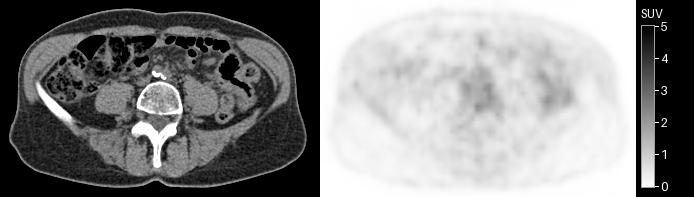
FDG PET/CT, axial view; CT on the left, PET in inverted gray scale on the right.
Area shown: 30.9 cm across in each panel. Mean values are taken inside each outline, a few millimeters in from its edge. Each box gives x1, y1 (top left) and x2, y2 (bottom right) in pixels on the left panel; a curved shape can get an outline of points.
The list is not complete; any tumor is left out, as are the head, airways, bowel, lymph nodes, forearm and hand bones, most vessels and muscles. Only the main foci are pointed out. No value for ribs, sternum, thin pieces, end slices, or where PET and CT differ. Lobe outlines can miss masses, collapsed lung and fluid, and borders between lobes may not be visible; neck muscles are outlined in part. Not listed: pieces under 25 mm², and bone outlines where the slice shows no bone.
Level of the iliac crests.
| Structure | Location | Uptake |
|---|---|---|
| left common iliac artery | x1=162 y1=69 x2=171 y2=78 | - |
| right common iliac artery | x1=152 y1=67 x2=161 y2=77 | - |
| left paraspinal muscles | x1=165 y1=133 x2=221 y2=174 | mean SUV 0.6 |
| right paraspinal muscles | x1=90 y1=132 x2=151 y2=172 | mean SUV 0.6 |
| left psoas muscle | x1=184 y1=78 x2=215 y2=115 | mean SUV 0.7 |
| right psoas muscle | x1=95 y1=82 x2=131 y2=114 | mean SUV 0.6 |
| right iliac bone | outline 36,81 74,119 72,125 65,123 45,105 36,89 | - |
| vertebrae (parts of two levels) | x1=138 y1=82 x2=181 y2=114 and x1=132 y1=122 x2=141 y2=132 and outline 142,124 151,126 158,135 165,127 175,124 175,134 169,135 161,144 158,155 160,166 153,165 153,144 149,136 136,134 | mean SUV 1.6 |